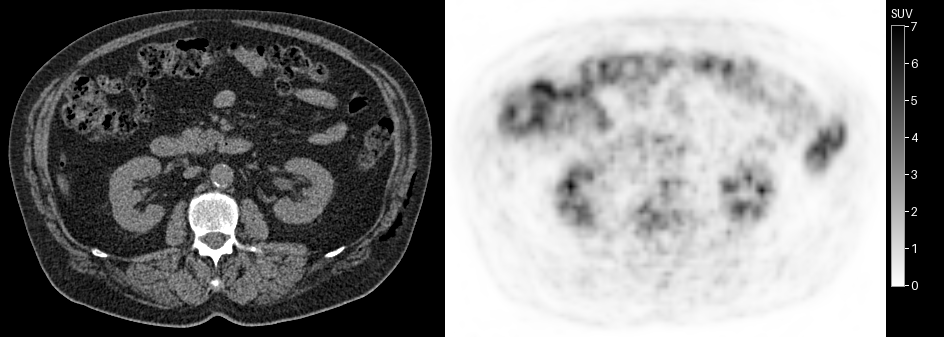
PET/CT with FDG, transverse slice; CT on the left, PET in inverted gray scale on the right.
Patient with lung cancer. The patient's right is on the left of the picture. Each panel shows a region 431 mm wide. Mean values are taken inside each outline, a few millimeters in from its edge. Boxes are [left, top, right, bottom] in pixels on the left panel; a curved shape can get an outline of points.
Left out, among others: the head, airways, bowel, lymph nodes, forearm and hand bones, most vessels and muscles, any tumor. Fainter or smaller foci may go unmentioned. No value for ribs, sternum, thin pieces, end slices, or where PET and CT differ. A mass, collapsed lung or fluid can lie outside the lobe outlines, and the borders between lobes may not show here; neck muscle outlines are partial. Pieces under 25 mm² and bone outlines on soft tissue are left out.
The slice passes through the abdomen.
| Structure | Location | Uptake |
|---|---|---|
| left kidney | [274, 157, 333, 222] | mean SUV 2.8 |
| right kidney | [109, 156, 164, 232] | mean SUV 3.1 |
| liver | [58, 176, 67, 193] | - |
| pancreas | [181, 127, 217, 152] | mean SUV 2.1 |
| aorta | [209, 163, 233, 187] | mean SUV 1.9 |
| IVC | [183, 167, 200, 178] | - |
| left paraspinal muscles | [223, 253, 299, 301] | mean SUV 0.7 |
| right paraspinal muscles | [132, 259, 211, 303] | mean SUV 0.7 |
| left psoas muscle | [241, 200, 267, 238] | mean SUV 1.3 |
| right psoas muscle | [166, 205, 184, 242] | mean SUV 1.1 |
| vertebra | [188, 194, 237, 235] and outline 232,237 236,240 237,246 234,242 230,252 221,253 216,266 210,255 203,255 194,246 195,240 197,240 211,250 219,250 | mean SUV 2.8 |
| right rib | [92, 250, 105, 256] | - |
| left rib | [326, 247, 344, 255] | - |
On PET there is increased uptake at [279, 183, 290, 190], [289, 203, 301, 213] and [312, 185, 321, 194], in or next to the left kidney (brightest of these: SUV up to 6.3 here). On PET there is increased uptake at [118, 172, 131, 195] and [128, 206, 142, 219], in or next to the right kidney (brightest of these: SUV up to 6.9 here).
There is increased uptake outside the named organs at [81, 81, 129, 128], [366, 128, 397, 159], [134, 79, 146, 97], [61, 105, 70, 120], [155, 62, 168, 80] and [278, 62, 286, 72] (highest among them: SUV up to 6.4 here).